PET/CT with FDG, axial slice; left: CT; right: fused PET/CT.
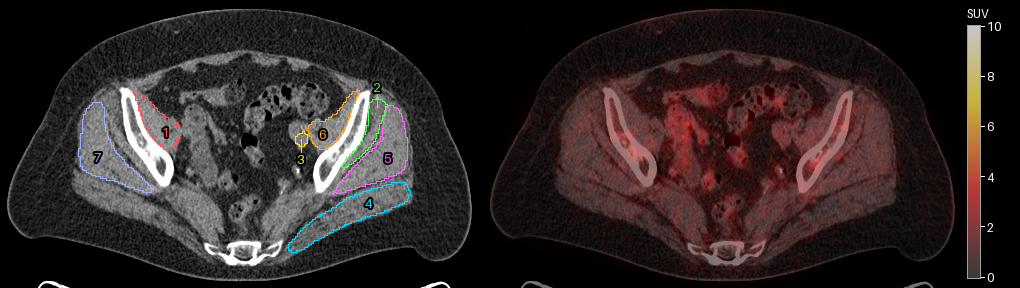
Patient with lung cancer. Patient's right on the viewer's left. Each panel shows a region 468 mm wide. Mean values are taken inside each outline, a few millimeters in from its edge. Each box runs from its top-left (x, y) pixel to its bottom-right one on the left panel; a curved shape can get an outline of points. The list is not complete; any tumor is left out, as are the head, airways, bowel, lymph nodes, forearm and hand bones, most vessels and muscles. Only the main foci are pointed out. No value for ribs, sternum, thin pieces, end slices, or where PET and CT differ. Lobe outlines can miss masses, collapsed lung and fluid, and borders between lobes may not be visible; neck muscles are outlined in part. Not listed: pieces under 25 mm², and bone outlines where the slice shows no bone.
The slice passes through the pelvis.
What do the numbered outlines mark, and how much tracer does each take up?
1: right iliopsoas, SUVmean 1.2
2: left gluteus minimus, SUVmean 1.3
3: left external iliac vein
4: left gluteus maximus, SUVmean 0.7
5: left gluteus medius, SUVmean 1.0
6: left iliopsoas, SUVmean 1.4
7: right gluteus medius, SUVmean 1.0
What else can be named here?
Left external iliac artery: (300, 122) to (307, 130)
Right external iliac artery: (182, 117) to (187, 126)
Right external iliac vein: (182, 125) to (191, 136)
Right gluteus maximus: outline (77, 173) (87, 174) (170, 211) (190, 228) (201, 245) (201, 252) (192, 252) (173, 235) (153, 224) (92, 203) (75, 189); SUVmean 0.7
Right gluteus minimus: outline (111, 94) (116, 97) (122, 129) (144, 162) (145, 172) (135, 167) (115, 143) (105, 103); SUVmean 1.1
Left ilium: outline (363, 91) (368, 91) (368, 103) (361, 140) (345, 157) (327, 187) (317, 192) (315, 162) (342, 135) (357, 97); SUVmean 1.8
Right ilium: outline (122, 88) (133, 94) (148, 135) (170, 156) (173, 170) (167, 186) (155, 180) (126, 135); SUVmean 1.7
Sacrum: (205, 241) to (282, 264); SUVmean 0.8